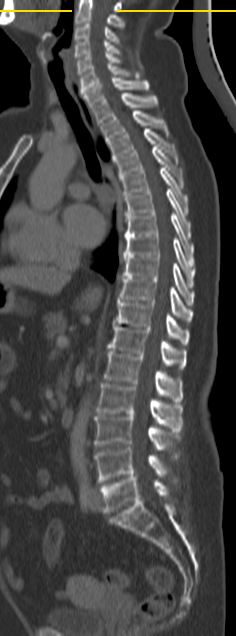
Sagittal CT along the spine; the yellow line, broken over the vertebra, marks the level of the next picture.
The line crosses the C2 vertebral body.
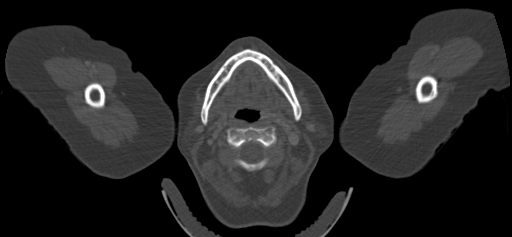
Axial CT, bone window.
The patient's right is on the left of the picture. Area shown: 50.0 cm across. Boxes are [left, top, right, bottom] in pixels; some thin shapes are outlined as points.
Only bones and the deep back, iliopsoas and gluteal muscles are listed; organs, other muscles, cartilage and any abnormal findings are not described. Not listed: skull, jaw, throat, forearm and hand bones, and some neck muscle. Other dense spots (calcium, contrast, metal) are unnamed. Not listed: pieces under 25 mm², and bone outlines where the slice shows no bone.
[{"structure": "part of C1", "location": "[237, 160, 267, 171]"}, {"structure": "C2 vertebra", "location": "[228, 127, 276, 146]"}, {"structure": "left humerus", "location": "[415, 74, 437, 103]"}, {"structure": "right humerus", "location": "[84, 82, 105, 109]"}]